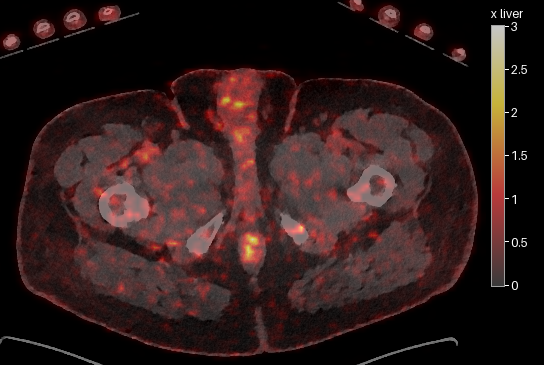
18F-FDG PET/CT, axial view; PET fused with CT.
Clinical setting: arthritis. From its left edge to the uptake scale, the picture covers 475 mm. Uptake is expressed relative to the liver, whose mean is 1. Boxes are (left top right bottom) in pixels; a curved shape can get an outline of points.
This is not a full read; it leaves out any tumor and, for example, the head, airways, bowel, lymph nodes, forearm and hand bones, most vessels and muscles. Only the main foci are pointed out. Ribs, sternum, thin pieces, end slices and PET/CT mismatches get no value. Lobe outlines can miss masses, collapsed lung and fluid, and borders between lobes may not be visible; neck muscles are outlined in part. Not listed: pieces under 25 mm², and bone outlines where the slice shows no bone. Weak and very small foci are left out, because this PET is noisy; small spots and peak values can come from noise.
The slice passes through the pelvis.
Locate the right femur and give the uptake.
At (98 181 148 226); mean uptake 0.4 times the liver's.
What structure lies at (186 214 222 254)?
Right inferior pubic (ischiopubic) ramus and ischium, mean uptake 0.4 times the liver's.
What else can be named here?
Left inferior pubic (ischiopubic) ramus and ischium: (279 214 308 245)
Left femur: (349 164 395 206); mean uptake 0.3 times the liver's
Right gluteus maximus: (81 241 225 315); mean uptake 0.2 times the liver's
Left gluteus maximus: (297 224 424 308); mean uptake 0.2 times the liver's